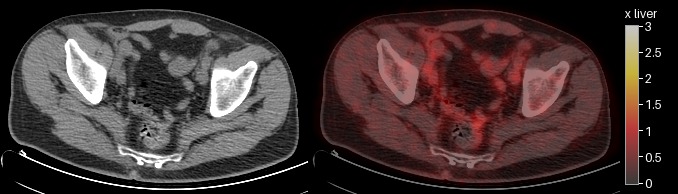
18F-FDG PET/CT, axial slice; left: CT; right: fused PET/CT.
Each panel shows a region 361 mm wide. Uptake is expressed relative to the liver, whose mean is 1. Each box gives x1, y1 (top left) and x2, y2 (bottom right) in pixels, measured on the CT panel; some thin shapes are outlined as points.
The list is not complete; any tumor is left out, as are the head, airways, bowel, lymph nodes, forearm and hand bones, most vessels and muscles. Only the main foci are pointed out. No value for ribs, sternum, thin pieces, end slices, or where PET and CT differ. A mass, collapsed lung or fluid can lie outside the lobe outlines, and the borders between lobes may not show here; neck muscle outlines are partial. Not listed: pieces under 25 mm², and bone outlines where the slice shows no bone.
Pelvis.
On this slice:
- Left external iliac artery: x1=202 y1=56 x2=211 y2=67
- Right external iliac artery: x1=112 y1=49 x2=121 y2=74
- Left external iliac vein: x1=196 y1=66 x2=207 y2=84
- Right iliac vein: x1=116 y1=70 x2=125 y2=84
- Left gluteus maximus: x1=184 y1=129 x2=269 y2=166; mean uptake 0.3 times the liver's
- Right gluteus maximus: x1=38 y1=104 x2=118 y2=159; mean uptake 0.3 times the liver's
- Left gluteus medius: x1=228 y1=74 x2=287 y2=129; mean uptake 0.3 times the liver's
- Right gluteus medius: outline 37,39 42,39 45,43 43,58 49,76 67,103 80,107 83,113 69,105 39,104 29,94 25,84 24,64 29,47; mean uptake 0.3 times the liver's
- Left gluteus minimus: outline 265,67 270,67 273,71 266,91 244,111 233,115 254,91; mean uptake 0.3 times the liver's
- Right gluteus minimus: outline 53,36 61,43 63,68 81,98 70,94 49,66 47,51; mean uptake 0.4 times the liver's
- Left iliopsoas: x1=218 y1=46 x2=263 y2=68; mean uptake 0.3 times the liver's
- Right iliopsoas: x1=67 y1=28 x2=111 y2=67; mean uptake 0.4 times the liver's
- Left ilium: x1=210 y1=61 x2=256 y2=116; mean uptake 0.5 times the liver's
- Right ilium: x1=65 y1=39 x2=105 y2=103; mean uptake 0.5 times the liver's
- Sacrum: outline 119,145 144,154 181,156 178,160 166,160 159,167 146,161 139,164 132,155 121,154 118,150